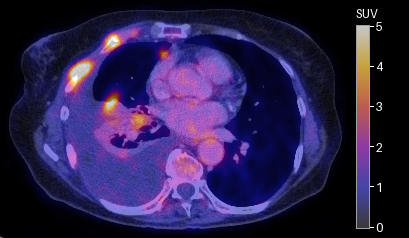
FDG PET/CT, transverse slice; fused image.
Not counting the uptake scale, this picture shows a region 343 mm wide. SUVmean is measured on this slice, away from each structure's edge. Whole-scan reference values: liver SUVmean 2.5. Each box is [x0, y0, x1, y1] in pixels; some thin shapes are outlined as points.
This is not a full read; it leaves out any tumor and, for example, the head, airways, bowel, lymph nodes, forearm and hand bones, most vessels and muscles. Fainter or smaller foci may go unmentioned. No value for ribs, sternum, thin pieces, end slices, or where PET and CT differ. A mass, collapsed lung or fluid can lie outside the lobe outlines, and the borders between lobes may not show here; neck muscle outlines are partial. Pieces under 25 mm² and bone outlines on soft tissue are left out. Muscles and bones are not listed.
Chest.
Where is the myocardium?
At [222, 86, 237, 97].
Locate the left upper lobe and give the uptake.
Outline 201,35 221,35 246,41 277,60 291,81 300,117 298,125 264,120 249,130 231,128 228,124 238,116 247,96 247,74 241,64 221,48 188,40; SUVmean about 0.4, well below the liver.
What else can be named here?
Left lower lobe: [207, 121, 298, 205]; SUVmean about 0.7, well below the liver
Aorta: [168, 68, 209, 99] and [198, 138, 223, 165]; SUVmean about 2.0, below the liver
Right atrium: [147, 60, 169, 96]; SUVmean about 1.6, below the liver
Right upper lobe: [96, 43, 169, 94]; SUVmean about 0.5, well below the liver
Right ventricle: [193, 51, 232, 80]; SUVmean about 1.5, below the liver
Left atrium: [165, 101, 226, 136]; SUVmean about 1.9, below the liver
Focal uptake in the chest, right of the midline, at [69, 61, 91, 85]: peak over SUV 5, where the scale ends. There is a focus of increased uptake in the chest, right of the midline, next to the right upper lobe (peak over SUV 5, where the scale ends), at [106, 35, 119, 48]. Focal uptake in the chest, right of the midline, next to the right upper lobe, at [105, 96, 116, 111]: peak over SUV 5, where the scale ends. There is a focus of increased uptake in the chest, right of the midline (peak SUV 3.9 in this picture), at [135, 117, 142, 123].